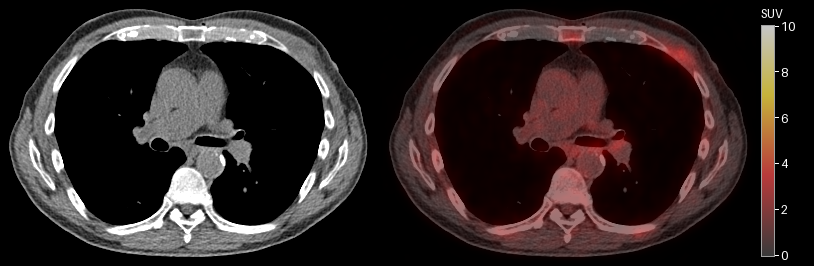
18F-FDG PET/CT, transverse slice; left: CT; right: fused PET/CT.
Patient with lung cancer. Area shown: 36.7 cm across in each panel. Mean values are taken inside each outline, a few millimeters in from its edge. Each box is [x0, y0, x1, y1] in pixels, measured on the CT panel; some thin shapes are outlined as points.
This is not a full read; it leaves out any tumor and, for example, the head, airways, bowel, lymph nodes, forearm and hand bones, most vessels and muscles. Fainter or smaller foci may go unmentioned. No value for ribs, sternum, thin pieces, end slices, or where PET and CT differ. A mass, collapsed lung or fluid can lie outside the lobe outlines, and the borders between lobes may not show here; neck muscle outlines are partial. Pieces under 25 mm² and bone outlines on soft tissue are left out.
The slice passes through the chest.
Anatomy and uptake:
- Lower lobe of the left lung: [211, 155, 304, 223]; mean SUV 0.5
- Lower lobe of the right lung: [74, 147, 185, 223]; mean SUV 0.5
- Upper lobe of the left lung: [200, 43, 322, 177]; mean SUV 0.4
- Upper lobe of the right lung: [56, 40, 185, 183]; mean SUV 0.4
- Aorta: [157, 69, 193, 105] and [196, 149, 224, 177]; mean SUV 1.4
- Pulmonary artery: [146, 70, 224, 139] and [231, 141, 250, 160]; mean SUV 1.5
- Left paraspinal muscles: [194, 226, 232, 246]; mean SUV 1.0
- Right paraspinal muscles: [145, 224, 181, 245]; mean SUV 0.9
- Left scapula: outline 345,141 347,143 347,155 344,163 332,178 321,187 322,181 335,167 339,157 339,149
- Right scapula: outline 30,141 38,151 40,165 51,179 53,188 48,185 31,160
- Sternum: [175, 26, 208, 41]
- Vertebrae (parts of three levels): [168, 167, 208, 203] and [171, 209, 181, 216] and [191, 211, 202, 217] and [169, 215, 204, 233] and [185, 234, 190, 242]; mean SUV 1.9
- Right ribs: [105, 32, 125, 40] and [52, 60, 75, 91] and [45, 114, 53, 134] and [52, 150, 62, 171] and [68, 189, 87, 219] and outline 165,197 172,205 153,226 130,233 114,233 108,230 149,218 162,207
- Left ribs: [259, 32, 285, 51] and [314, 72, 329, 97] and [325, 110, 333, 128] and [317, 140, 327, 159] and [299, 174, 313, 202] and outline 209,200 212,210 230,223 242,226 273,226 269,230 253,233 223,229 204,208
There is a focus of increased uptake in the chest, left of the midline, next to the upper lobe of the left lung (SUV up to 3.8 here), at [286, 47, 310, 64].